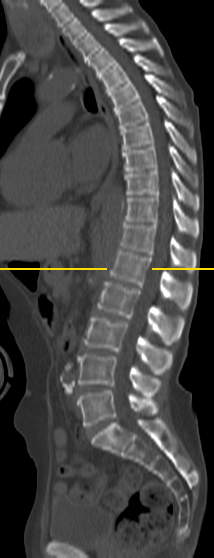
Sagittal CT along the spine; the yellow line, broken over the vertebra, marks the level of the next picture.
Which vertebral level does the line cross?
The line runs through the body of L1.
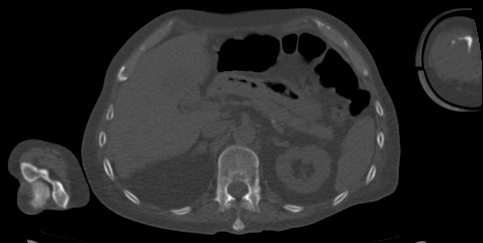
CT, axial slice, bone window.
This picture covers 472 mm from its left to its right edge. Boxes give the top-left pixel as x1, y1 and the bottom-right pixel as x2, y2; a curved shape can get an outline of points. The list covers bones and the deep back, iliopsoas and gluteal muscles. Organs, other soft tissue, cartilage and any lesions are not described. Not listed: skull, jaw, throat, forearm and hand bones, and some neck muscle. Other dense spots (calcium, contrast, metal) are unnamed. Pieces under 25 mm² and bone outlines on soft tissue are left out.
The part of T12 is at x1=232 y1=218 x2=244 y2=230 and x1=243 y1=203 x2=250 y2=208. L1 vertebra: x1=214 y1=144 x2=261 y2=211. The left 8th rib is at x1=376 y1=101 x2=382 y2=114. The left 9th rib is at x1=377 y1=132 x2=382 y2=146. Left 10th rib at x1=366 y1=164 x2=375 y2=183. The left 11th rib is at x1=334 y1=191 x2=347 y2=205. Left 12th rib: x1=284 y1=204 x2=302 y2=211. Right 7th rib at x1=118 y1=61 x2=133 y2=80. The right 8th rib is at x1=106 y1=104 x2=113 y2=119. Right 9th rib: x1=100 y1=130 x2=105 y2=145. Right 10th rib: x1=103 y1=158 x2=113 y2=179. Right 11th rib at x1=123 y1=189 x2=139 y2=203. Right 12th rib at x1=171 y1=207 x2=190 y2=214. Left humerus at x1=450 y1=36 x2=472 y2=68. Right humerus: x1=21 y1=162 x2=68 y2=206. Left deep back muscles at x1=246 y1=204 x2=285 y2=225. Right deep back muscles: x1=194 y1=204 x2=231 y2=223.